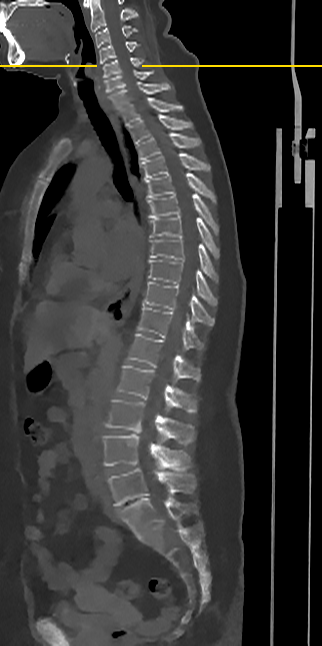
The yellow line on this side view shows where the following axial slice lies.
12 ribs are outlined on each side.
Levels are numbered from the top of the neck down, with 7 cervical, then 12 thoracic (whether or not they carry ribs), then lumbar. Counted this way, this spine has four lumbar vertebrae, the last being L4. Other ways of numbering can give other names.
Level: C5.
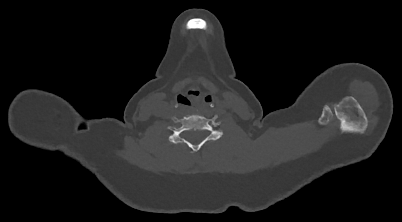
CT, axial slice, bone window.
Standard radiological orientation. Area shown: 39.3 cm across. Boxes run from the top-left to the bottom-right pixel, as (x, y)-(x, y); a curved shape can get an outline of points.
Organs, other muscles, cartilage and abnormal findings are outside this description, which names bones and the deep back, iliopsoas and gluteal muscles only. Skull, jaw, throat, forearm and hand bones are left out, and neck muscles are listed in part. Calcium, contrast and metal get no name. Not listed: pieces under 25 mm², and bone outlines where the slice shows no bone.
Structures:
- C5 vertebra: (167, 113)-(218, 130) and (168, 136)-(189, 146) and (205, 134)-(222, 141)
- Part of C6: (214, 130)-(221, 133)
- Left clavicle: (316, 105)-(333, 124)
- Left scapula: (334, 96)-(367, 140)
- Left deep back muscles (part): (205, 151)-(214, 159)